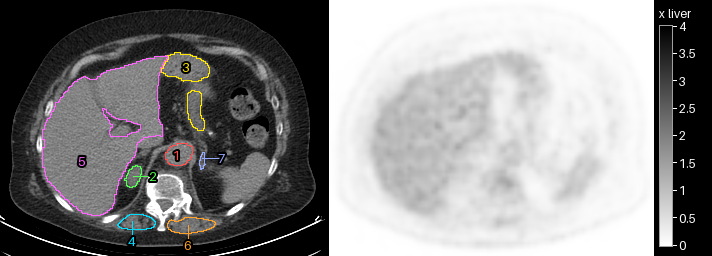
18F-FDG PET/CT, axial slice; left: CT; right: PET, darker meaning more uptake.
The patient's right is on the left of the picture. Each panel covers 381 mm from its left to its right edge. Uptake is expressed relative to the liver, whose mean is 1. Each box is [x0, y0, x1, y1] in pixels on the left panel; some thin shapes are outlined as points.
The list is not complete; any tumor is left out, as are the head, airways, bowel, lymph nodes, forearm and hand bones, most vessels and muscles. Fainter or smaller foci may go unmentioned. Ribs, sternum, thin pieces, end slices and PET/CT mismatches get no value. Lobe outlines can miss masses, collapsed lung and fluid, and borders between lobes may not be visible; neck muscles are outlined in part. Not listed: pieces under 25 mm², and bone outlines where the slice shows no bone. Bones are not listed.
The slice passes through the abdomen.
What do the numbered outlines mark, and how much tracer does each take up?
1: aorta, mean uptake 0.8 times the liver's
2: right kidney
3: stomach, mean uptake 0.9 times the liver's
4: right deep back muscles, mean uptake 0.4 times the liver's
5: liver, mean uptake on this slice 1.0 times the whole liver's mean
6: left deep back muscles, mean uptake 0.4 times the liver's
7: left adrenal gland
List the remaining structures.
Right adrenal gland: [135, 149, 149, 158]
Spleen: [220, 152, 268, 203]; mean uptake 0.8 times the liver's
Inferior vena cava: [137, 136, 162, 148]
Portal and splenic vein: [110, 125, 130, 135]